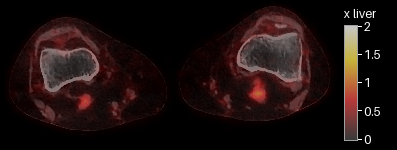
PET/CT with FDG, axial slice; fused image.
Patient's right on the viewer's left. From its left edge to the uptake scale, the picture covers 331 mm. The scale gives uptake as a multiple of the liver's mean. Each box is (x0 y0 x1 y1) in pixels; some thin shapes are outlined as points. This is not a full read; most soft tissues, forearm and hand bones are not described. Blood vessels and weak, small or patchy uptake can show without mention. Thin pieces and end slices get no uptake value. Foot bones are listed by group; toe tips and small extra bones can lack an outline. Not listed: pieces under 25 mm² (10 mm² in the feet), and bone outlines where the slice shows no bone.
Knee region.
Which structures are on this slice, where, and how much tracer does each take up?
Left femur, (236 32 303 83), about 0.1 x liver. Right femur (40 46 100 91): about 0.1 x liver. The left kneecap is at (275 20 289 26).